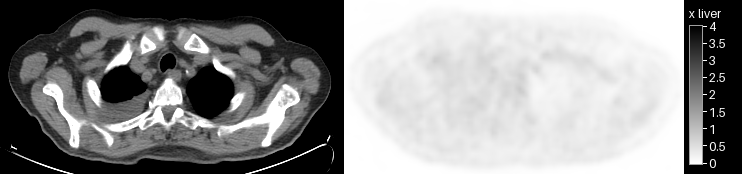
PET/CT with FDG, axial slice; CT on the left, PET in inverted gray scale on the right.
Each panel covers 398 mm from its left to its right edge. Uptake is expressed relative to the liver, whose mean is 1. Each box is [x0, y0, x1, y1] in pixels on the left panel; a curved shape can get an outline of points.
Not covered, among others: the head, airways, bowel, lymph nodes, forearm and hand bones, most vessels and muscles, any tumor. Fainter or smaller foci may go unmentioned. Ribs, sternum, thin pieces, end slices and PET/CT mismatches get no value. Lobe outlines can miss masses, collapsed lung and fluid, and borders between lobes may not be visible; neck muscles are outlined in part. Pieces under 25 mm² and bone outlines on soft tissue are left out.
The slice passes through the thoracic inlet.
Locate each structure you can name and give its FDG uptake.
Left upper lobe, [187, 69, 232, 118], mean uptake 0.2 times the liver's. Right upper lobe at [104, 68, 144, 100]. Left deep back muscles, [172, 124, 196, 143], mean uptake 0.4 times the liver's. Right deep back muscles [138, 124, 163, 143]: mean uptake 0.4 times the liver's. Left clavicle, [185, 34, 210, 53], mean uptake 0.3 times the liver's. The right clavicle is at [137, 34, 155, 52], mean uptake 0.3 times the liver's. Left scapula, outline 284,85 297,90 298,101 286,108 284,118 268,144 262,143 268,131 268,126 264,123 239,127 225,136 246,120 261,116, mean uptake 0.3 times the liver's. Right scapula outline 49,82 60,87 64,108 73,117 96,123 109,133 112,141 108,143 102,132 79,133 78,144 73,146 70,143 67,120 55,99 44,92 44,87: mean uptake 0.4 times the liver's. Sternum at [150, 28, 162, 40] and [179, 31, 184, 38]. Vertebrae (parts of two levels) [154, 81, 181, 104] and [140, 108, 163, 129] and [172, 108, 196, 128]: mean uptake 0.6 times the liver's. Right ribs: [106, 50, 129, 72] and [89, 81, 100, 106] and outline 150,101 153,107 151,112 137,125 124,130 111,129 110,125 121,124 147,112. The left ribs are at [214, 60, 232, 76] and [230, 94, 242, 110] and [187, 112, 211, 126].